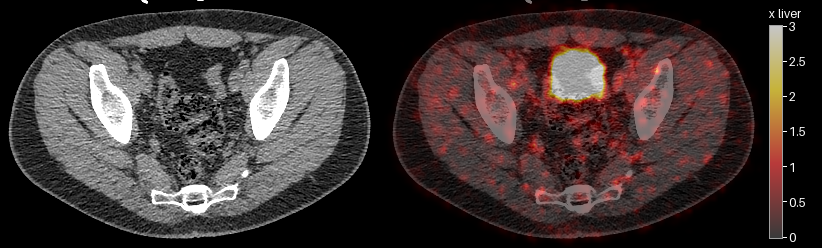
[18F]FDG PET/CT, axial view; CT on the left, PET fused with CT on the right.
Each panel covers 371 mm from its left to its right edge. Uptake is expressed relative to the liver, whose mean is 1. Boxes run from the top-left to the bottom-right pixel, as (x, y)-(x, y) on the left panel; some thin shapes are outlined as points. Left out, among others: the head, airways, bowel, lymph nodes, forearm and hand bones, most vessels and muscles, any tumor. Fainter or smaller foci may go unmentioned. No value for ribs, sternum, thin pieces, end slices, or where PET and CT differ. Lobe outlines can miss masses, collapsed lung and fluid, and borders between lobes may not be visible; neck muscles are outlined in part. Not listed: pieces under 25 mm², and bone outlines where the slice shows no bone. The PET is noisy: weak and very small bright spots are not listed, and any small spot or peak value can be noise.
Pelvic level.
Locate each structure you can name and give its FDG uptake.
| Structure | Location | Uptake |
|---|---|---|
| left external iliac artery | (240, 58)-(248, 68) | - |
| right external iliac artery | (131, 61)-(141, 71) | - |
| left external iliac vein | (228, 67)-(242, 91) | - |
| right external iliac vein | (139, 72)-(152, 94) | - |
| left gluteus maximus | outline (336, 132) (332, 148) (315, 168) (252, 208) (240, 209) (237, 206) (240, 193) (266, 167) | about 0.2 x liver |
| right gluteus maximus | outline (48, 141) (59, 142) (133, 179) (147, 196) (152, 214) (139, 214) (71, 174) (54, 157) | about 0.2 x liver |
| left gluteus medius | (271, 53)-(341, 154) | about 0.3 x liver |
| right gluteus medius | (36, 67)-(95, 151) | about 0.3 x liver |
| left gluteus minimus | (280, 56)-(309, 129) | about 0.3 x liver |
| right gluteus minimus | outline (71, 62) (81, 66) (85, 101) (101, 122) (107, 137) (92, 132) (69, 105) (65, 81) (66, 67) | about 0.3 x liver |
| left iliopsoas muscle | (239, 38)-(291, 95) | about 0.4 x liver |
| right iliopsoas muscle | (85, 46)-(139, 97) | about 0.4 x liver |
| left iliac bone | (249, 58)-(289, 138) | about 0.3 x liver |
| right iliac bone | (89, 64)-(132, 143) | about 0.4 x liver |
| sacrum | (151, 184)-(238, 212) | about 0.3 x liver |
There is also increased uptake at (166, 49)-(219, 100) (peak above the display maximum of 3 x liver).